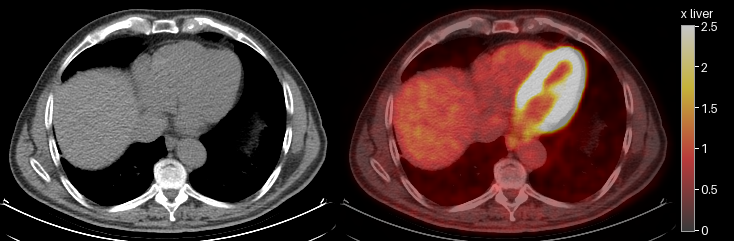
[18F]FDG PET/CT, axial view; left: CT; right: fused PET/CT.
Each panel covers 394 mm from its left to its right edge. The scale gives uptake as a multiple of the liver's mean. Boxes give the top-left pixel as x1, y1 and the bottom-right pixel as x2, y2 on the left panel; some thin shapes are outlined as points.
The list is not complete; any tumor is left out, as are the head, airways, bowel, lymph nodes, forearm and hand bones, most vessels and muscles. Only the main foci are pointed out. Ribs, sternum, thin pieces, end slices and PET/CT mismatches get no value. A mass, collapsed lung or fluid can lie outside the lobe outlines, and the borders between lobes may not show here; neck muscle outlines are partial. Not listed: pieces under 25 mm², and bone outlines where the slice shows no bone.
Level of the lung bases and upper abdomen.
On this slice:
Liver: x1=54 y1=70 x2=137 y2=169; mean uptake on this slice 1.0 times the whole liver's mean
Lower lobe of the left lung: x1=189 y1=92 x2=285 y2=201; about 0.4 x liver
Lower lobe of the right lung: x1=61 y1=137 x2=165 y2=205; about 0.4 x liver
Middle lobe of the right lung: x1=61 y1=39 x2=141 y2=78; about 0.2 x liver
Upper lobe of the left lung: x1=235 y1=42 x2=282 y2=105 and x1=205 y1=33 x2=218 y2=37; about 0.2 x liver
Heart muscle: outline 219,50 232,51 240,59 241,83 227,114 215,124 201,128 197,124 211,118 220,110 233,87 237,75 237,65 233,58 226,54 213,58 205,66 193,88 184,96 179,109 175,97 197,64; above the display maximum of 2.5 x liver
Left atrium: x1=177 y1=112 x2=194 y2=129
Right atrium: x1=135 y1=72 x2=171 y2=118; about 0.7 x liver
Left ventricle: x1=180 y1=55 x2=236 y2=123; about 1.6 x liver
Right ventricle: x1=147 y1=42 x2=214 y2=100; about 0.9 x liver
Aorta: x1=177 y1=138 x2=206 y2=168; about 0.7 x liver
IVC: x1=131 y1=116 x2=165 y2=142; about 0.7 x liver
Left paraspinal muscles: x1=177 y1=205 x2=217 y2=220; about 0.5 x liver
Right paraspinal muscles: x1=130 y1=205 x2=167 y2=221; about 0.4 x liver
Right scapula: x1=31 y1=160 x2=49 y2=180
Sternum: x1=150 y1=20 x2=178 y2=32
Vertebrae (parts of two levels): x1=156 y1=165 x2=184 y2=188 and x1=156 y1=190 x2=165 y2=200 and x1=176 y1=190 x2=186 y2=201 and x1=157 y1=197 x2=186 y2=215
Right ribs: outline 87,37 94,43 82,50 63,67 68,57 and x1=45 y1=97 x2=51 y2=128 and x1=50 y1=141 x2=58 y2=165 and x1=62 y1=179 x2=87 y2=206 and outline 154,184 156,186 155,194 143,203 128,209 111,211 114,207 143,195
Left ribs: x1=242 y1=37 x2=265 y2=57 and x1=284 y1=86 x2=292 y2=113 and x1=283 y1=129 x2=290 y2=152 and x1=255 y1=167 x2=279 y2=200 and outline 186,185 198,194 227,206 212,205 189,195 185,189